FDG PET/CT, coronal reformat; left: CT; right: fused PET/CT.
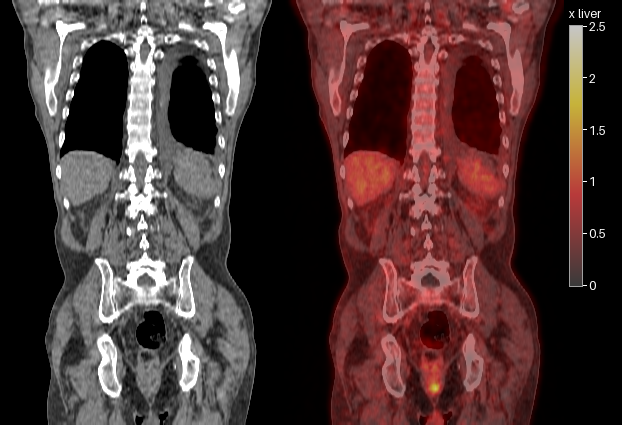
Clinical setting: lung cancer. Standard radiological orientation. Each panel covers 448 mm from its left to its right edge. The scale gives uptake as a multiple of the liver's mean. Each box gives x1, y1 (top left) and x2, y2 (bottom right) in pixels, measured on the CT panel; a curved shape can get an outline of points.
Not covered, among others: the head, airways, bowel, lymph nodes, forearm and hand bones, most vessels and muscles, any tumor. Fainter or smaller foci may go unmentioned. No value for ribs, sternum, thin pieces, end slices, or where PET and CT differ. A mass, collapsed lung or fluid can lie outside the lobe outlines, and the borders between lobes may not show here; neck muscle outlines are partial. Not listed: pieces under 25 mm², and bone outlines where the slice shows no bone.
The plane lies in the back part of the trunk.
The liver is at x1=62 y1=150 x2=112 y2=205, here 1.0 times the whole liver's mean. The lower lobe of the left lung is at x1=167 y1=53 x2=215 y2=152, about 0.4 x liver. Lower lobe of the right lung, x1=61 y1=69 x2=127 y2=161, about 0.3 x liver. The upper lobe of the left lung is at x1=178 y1=47 x2=193 y2=52. Upper lobe of the right lung, x1=81 y1=41 x2=125 y2=77, about 0.3 x liver. Spleen, x1=174 y1=153 x2=215 y2=196, about 0.9 x liver. The left paraspinal muscles are at x1=150 y1=203 x2=185 y2=261 and x1=147 y1=0 x2=165 y2=30, about 0.5 x liver. Right paraspinal muscles, x1=105 y1=216 x2=137 y2=268 and x1=121 y1=0 x2=139 y2=33, about 0.6 x liver. Left gluteus maximus, x1=217 y1=291 x2=246 y2=411, about 0.4 x liver. The right gluteus maximus is at x1=52 y1=303 x2=69 y2=361, about 0.5 x liver. The left gluteus medius is at x1=191 y1=262 x2=213 y2=327, about 0.4 x liver. Right gluteus medius, x1=74 y1=266 x2=100 y2=321, about 0.5 x liver. Left iliac bone x1=177 y1=256 x2=194 y2=318: about 0.6 x liver. Left pelvic bone x1=179 y1=334 x2=198 y2=390: about 0.4 x liver. Right pelvic bone, x1=97 y1=334 x2=121 y2=396, about 0.5 x liver. Right iliac bone x1=95 y1=259 x2=116 y2=321: about 0.6 x liver. Sacrum x1=113 y1=278 x2=179 y2=315: about 0.6 x liver. Left clavicle: x1=205 y1=0 x2=221 y2=5. The left humerus is at x1=229 y1=0 x2=244 y2=15. The left scapula is at outline 222,0 231,0 228,3 228,11 231,12 234,21 227,37 226,49 234,50 239,75 238,93 234,111 231,112 231,115 228,115 226,111 229,87 221,41 212,30 205,30 202,27 202,22 211,22 212,19 216,18 221,8, about 0.5 x liver. Right scapula, outline 39,0 58,0 65,18 69,19 70,22 79,22 80,25 83,25 79,30 70,30 64,37 61,47 60,71 54,87 56,100 54,115 51,115 51,112 48,111 45,96 45,75 47,69 56,68 55,62 59,49 59,37, about 0.5 x liver. Vertebrae (parts of 17 levels), x1=141 y1=3 x2=145 y2=11 and x1=141 y1=16 x2=146 y2=24 and x1=138 y1=25 x2=151 y2=36 and x1=122 y1=34 x2=143 y2=46 and x1=147 y1=34 x2=162 y2=46 and x1=134 y1=47 x2=141 y2=65 and x1=144 y1=47 x2=153 y2=68 and x1=131 y1=66 x2=151 y2=83 and x1=131 y1=84 x2=151 y2=96 and x1=129 y1=97 x2=150 y2=111 and x1=128 y1=112 x2=150 y2=127 and x1=128 y1=128 x2=150 y2=146 and x1=128 y1=147 x2=151 y2=161 and x1=127 y1=166 x2=134 y2=180 and x1=145 y1=166 x2=153 y2=180 and x1=134 y1=184 x2=136 y2=193 and x1=144 y1=184 x2=146 y2=193 and outline 129,184 132,184 133,197 138,197 139,194 142,194 145,200 148,196 148,184 151,184 154,191 158,191 159,194 165,194 165,196 151,197 149,200 149,215 143,208 139,208 137,215 133,215 130,199 116,199 116,194 123,194 124,191 127,191 and x1=151 y1=203 x2=157 y2=211 and x1=125 y1=206 x2=131 y2=215 and x1=137 y1=216 x2=146 y2=227 and x1=127 y1=228 x2=129 y2=233 and x1=140 y1=234 x2=148 y2=249 and x1=130 y1=253 x2=160 y2=271 and x1=126 y1=262 x2=129 y2=268 and x1=161 y1=262 x2=164 y2=268 and x1=130 y1=269 x2=161 y2=280, about 0.7 x liver. Right ribs: x1=105 y1=34 x2=121 y2=40 and x1=81 y1=41 x2=95 y2=49 and x1=125 y1=47 x2=132 y2=55 and x1=73 y1=56 x2=81 y2=68 and x1=130 y1=62 x2=133 y2=71 and x1=70 y1=75 x2=77 y2=83 and x1=66 y1=91 x2=72 y2=99 and x1=62 y1=109 x2=68 y2=118 and x1=59 y1=131 x2=64 y2=146 and x1=56 y1=166 x2=60 y2=177 and x1=120 y1=172 x2=126 y2=177 and x1=64 y1=200 x2=67 y2=208. Left ribs: x1=179 y1=22 x2=192 y2=30 and x1=164 y1=34 x2=179 y2=43 and x1=195 y1=41 x2=207 y2=49 and x1=155 y1=50 x2=162 y2=58 and x1=207 y1=59 x2=214 y2=68 and x1=152 y1=62 x2=154 y2=71 and x1=210 y1=78 x2=217 y2=86 and x1=213 y1=94 x2=219 y2=102 and x1=215 y1=112 x2=220 y2=124 and x1=218 y1=137 x2=223 y2=149 and x1=154 y1=150 x2=156 y2=155 and x1=219 y1=162 x2=223 y2=177 and x1=155 y1=172 x2=160 y2=177 and x1=215 y1=197 x2=219 y2=205.